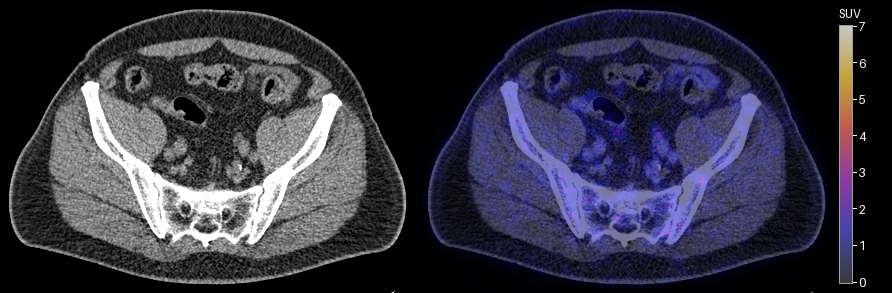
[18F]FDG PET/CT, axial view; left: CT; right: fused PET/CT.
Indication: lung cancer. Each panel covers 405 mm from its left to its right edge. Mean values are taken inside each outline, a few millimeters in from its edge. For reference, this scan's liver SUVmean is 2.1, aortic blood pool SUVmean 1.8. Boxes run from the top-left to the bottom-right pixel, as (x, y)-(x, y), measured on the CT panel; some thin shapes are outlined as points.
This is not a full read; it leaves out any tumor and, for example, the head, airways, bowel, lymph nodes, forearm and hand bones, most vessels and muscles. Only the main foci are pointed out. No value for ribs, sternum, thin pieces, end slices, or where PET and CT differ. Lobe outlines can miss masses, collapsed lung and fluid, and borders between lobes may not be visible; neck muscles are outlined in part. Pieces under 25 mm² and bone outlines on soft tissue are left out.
Pelvis.
Left iliac artery: (249, 151)-(257, 161). Right iliac artery at (165, 147)-(173, 158). The left iliac vein is at (238, 140)-(248, 155). The right iliac vein is at (174, 140)-(185, 155). The left deep back muscles are at (214, 239)-(233, 252). Right deep back muscles, (174, 236)-(200, 253), SUVmean about 0.8. The left gluteus maximus is at (255, 207)-(351, 256), SUVmean about 0.6. Right gluteus maximus, (54, 187)-(162, 256), SUVmean about 0.5. The left gluteus medius is at (281, 122)-(362, 215), SUVmean about 0.7. Right gluteus medius outline (61, 111) (70, 116) (71, 130) (83, 152) (133, 194) (136, 199) (134, 206) (121, 206) (96, 193) (68, 186) (54, 175) (51, 167) (52, 136) (55, 117): SUVmean about 0.7. Left gluteus minimus outline (338, 110) (344, 111) (348, 123) (336, 155) (313, 175) (297, 178) (297, 174) (322, 152) (332, 117): SUVmean about 0.6. Right gluteus minimus outline (75, 100) (82, 102) (96, 143) (122, 168) (125, 179) (118, 178) (98, 163) (81, 144) (71, 121) (71, 107): SUVmean about 0.7. Left iliopsoas, (255, 100)-(324, 169), SUVmean about 0.7. The right iliopsoas is at (101, 96)-(164, 159), SUVmean about 0.7. The left ilium is at outline (329, 93) (339, 99) (341, 106) (331, 117) (324, 147) (311, 163) (290, 177) (270, 223) (254, 243) (249, 243) (263, 182) (303, 146) (322, 121) (325, 113) (323, 96), SUVmean about 1.1. Right ilium outline (86, 82) (97, 84) (100, 109) (114, 138) (153, 173) (164, 235) (158, 236) (146, 220) (128, 171) (97, 143) (81, 90): SUVmean about 1.3. Sacrum, (155, 176)-(260, 246), SUVmean about 1.1.